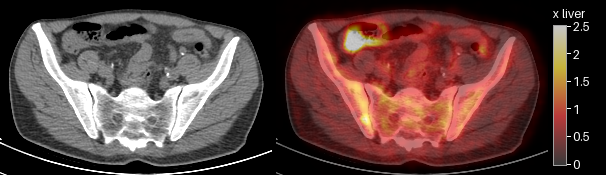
PET/CT with FDG, axial view; CT on the left, PET fused with CT on the right.
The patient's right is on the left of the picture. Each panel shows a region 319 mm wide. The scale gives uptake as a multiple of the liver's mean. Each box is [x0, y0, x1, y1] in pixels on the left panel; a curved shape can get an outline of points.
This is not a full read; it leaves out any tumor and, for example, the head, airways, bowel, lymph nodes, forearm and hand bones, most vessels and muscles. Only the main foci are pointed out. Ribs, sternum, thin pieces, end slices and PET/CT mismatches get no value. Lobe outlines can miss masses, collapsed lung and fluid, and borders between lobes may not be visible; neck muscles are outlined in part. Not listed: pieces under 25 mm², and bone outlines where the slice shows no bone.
The slice passes through the pelvis.
[{"structure": "left iliac artery", "location": "[179, 48, 185, 54]"}, {"structure": "right iliac artery", "location": "[100, 62, 104, 66]"}, {"structure": "left iliac vein", "location": "[168, 68, 178, 79]"}, {"structure": "right iliac vein", "location": "[99, 66, 109, 76]"}, {"structure": "left deep back muscles", "location": "[144, 146, 156, 153]"}, {"structure": "right deep back muscles", "location": "[106, 142, 126, 153]"}, {"structure": "left gluteus maximus", "location": "[171, 121, 230, 152]", "uptake": "mean uptake 0.5 times the liver's"}, {"structure": "right gluteus maximus", "location": "outline 36,113 44,114 84,134 100,146 100,151 81,148 54,135 37,121", "uptake": "mean uptake 0.5 times the liver's"}, {"structure": "left gluteus medius", "location": "outline 247,55 252,58 255,69 255,83 247,97 229,113 203,126 192,128 197,115 238,82", "uptake": "mean uptake 0.4 times the liver's"}, {"structure": "right gluteus medius", "location": "outline 21,49 26,50 30,65 42,83 71,108 74,121 67,121 39,108 26,95 16,72 17,56", "uptake": "mean uptake 0.5 times the liver's"}, {"structure": "left gluteus minimus", "location": "outline 239,45 245,48 246,56 236,80 225,90 214,94 214,90 227,76 234,51", "uptake": "mean uptake 0.6 times the liver's"}, {"structure": "right gluteus minimus", "location": "outline 31,37 36,42 43,66 59,91 49,86 37,74 31,60"}, {"structure": "left iliopsoas", "location": "[176, 55, 217, 83] and [222, 38, 229, 51]", "uptake": "mean uptake 0.5 times the liver's"}, {"structure": "right iliopsoas", "location": "[55, 51, 99, 81]", "uptake": "mean uptake 0.6 times the liver's"}, {"structure": "left ilium", "location": "outline 235,37 238,40 225,77 210,92 180,137 171,140 177,103 183,88 205,81 215,71 226,48", "uptake": "mean uptake 1.0 times the liver's"}, {"structure": "right ilium", "location": "outline 36,23 48,41 59,69 70,79 87,86 96,117 94,138 88,135 63,89 46,68 38,38 32,28", "uptake": "mean uptake 1.2 times the liver's"}, {"structure": "sacrum", "location": "[89, 85, 179, 150]", "uptake": "mean uptake 1.1 times the liver's"}]
Further areas of uptake in the abdomen or pelvis: [69, 29, 98, 50]; peak above 2.5 times the liver's mean, the top of the scale.